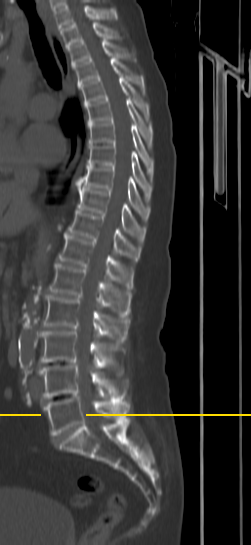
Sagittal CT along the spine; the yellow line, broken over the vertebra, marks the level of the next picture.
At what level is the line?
The slice is at L5.
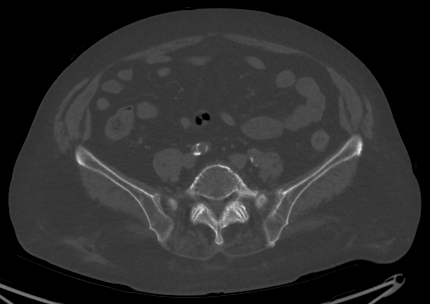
Axial CT, bone window.
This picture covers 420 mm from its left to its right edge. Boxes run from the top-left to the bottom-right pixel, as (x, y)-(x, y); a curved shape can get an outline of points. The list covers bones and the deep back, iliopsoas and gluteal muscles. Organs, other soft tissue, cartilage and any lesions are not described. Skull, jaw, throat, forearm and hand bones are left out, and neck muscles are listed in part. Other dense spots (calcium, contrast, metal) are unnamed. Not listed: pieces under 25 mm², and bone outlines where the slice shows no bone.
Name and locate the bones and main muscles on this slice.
| Structure | Location |
|---|---|
| L5 vertebra | (186, 165)-(256, 199) and outline (229, 205) (243, 221) (223, 227) (222, 242) (217, 244) (214, 231) (207, 224) (194, 222) (194, 219) (205, 206) (218, 220) |
| left ilium | outline (356, 134) (362, 141) (359, 154) (330, 169) (299, 195) (278, 239) (268, 247) (263, 222) (277, 204) (278, 191) (284, 191) (314, 173) |
| right ilium | outline (78, 146) (123, 179) (157, 195) (160, 209) (173, 225) (165, 244) (159, 242) (142, 208) (129, 193) (77, 162) (75, 151) |
| sacrum | (254, 195)-(267, 208) and (168, 199)-(176, 209) |
| left deep back muscles | (227, 226)-(261, 255) |
| right deep back muscles | (173, 219)-(212, 258) |
| left gluteus maximus | (292, 217)-(324, 231) |
| right gluteus maximus | (122, 224)-(147, 238) |
| left gluteus medius | (293, 161)-(356, 217) |
| right gluteus medius | outline (79, 169) (96, 174) (128, 195) (141, 210) (143, 221) (91, 195) (77, 175) |
| left psoas | (258, 153)-(280, 178) |
| right psoas | (154, 150)-(184, 179) |